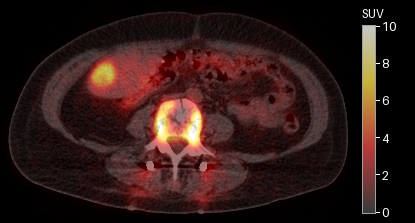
18F-FDG PET/CT, axial slice; fused image.
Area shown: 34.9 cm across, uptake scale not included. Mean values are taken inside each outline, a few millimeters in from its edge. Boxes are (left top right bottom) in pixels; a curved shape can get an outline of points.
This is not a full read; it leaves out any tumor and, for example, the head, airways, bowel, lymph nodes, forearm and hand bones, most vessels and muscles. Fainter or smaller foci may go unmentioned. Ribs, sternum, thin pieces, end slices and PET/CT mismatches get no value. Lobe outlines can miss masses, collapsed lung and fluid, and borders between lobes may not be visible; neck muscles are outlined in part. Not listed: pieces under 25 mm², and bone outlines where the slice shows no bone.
Abdomen.
[{"structure": "liver", "location": "(87 47 160 97)", "uptake": "mean SUV 2.2"}, {"structure": "aorta", "location": "(193 90 200 98)"}, {"structure": "left paraspinal muscles", "location": "(180 159 242 197)", "uptake": "mean SUV 1.4"}, {"structure": "right paraspinal muscles", "location": "(107 153 169 192)", "uptake": "mean SUV 1.4"}, {"structure": "left psoas muscle", "location": "(206 113 231 141)", "uptake": "mean SUV 0.9"}, {"structure": "right psoas muscle", "location": "(129 106 152 137)", "uptake": "mean SUV 0.9"}, {"structure": "vertebra", "location": "(146 99 212 174)", "uptake": "no mean, as the focus overlaps it"}]
Focal uptake at the edge of the spine, at (153 100 202 147): peak above the display maximum of SUV 10.
There is increased uptake at (91 61 116 87) (SUV up to 7.9 here).